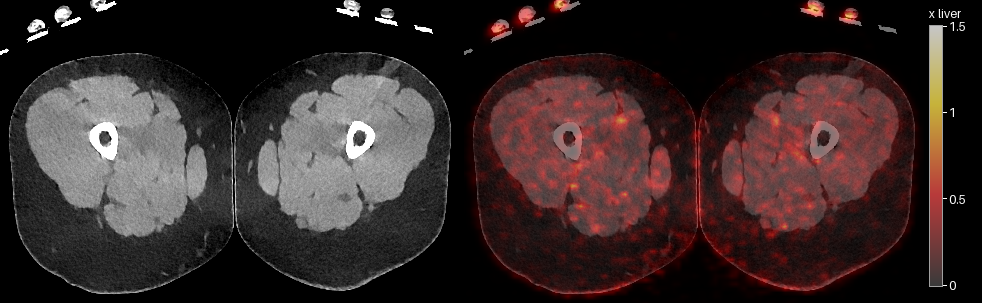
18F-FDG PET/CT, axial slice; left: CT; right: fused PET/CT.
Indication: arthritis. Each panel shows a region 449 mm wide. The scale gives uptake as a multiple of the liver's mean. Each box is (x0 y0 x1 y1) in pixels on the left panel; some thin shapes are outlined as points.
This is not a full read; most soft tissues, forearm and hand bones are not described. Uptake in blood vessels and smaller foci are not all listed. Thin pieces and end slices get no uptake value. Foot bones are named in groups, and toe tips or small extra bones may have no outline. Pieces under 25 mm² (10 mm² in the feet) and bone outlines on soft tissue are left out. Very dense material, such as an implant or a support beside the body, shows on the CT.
Thighs.
Structures:
Left femur: (346 119 376 158); mean uptake 0.1 times the liver's
Right femur: (89 120 118 158); mean uptake 0.1 times the liver's